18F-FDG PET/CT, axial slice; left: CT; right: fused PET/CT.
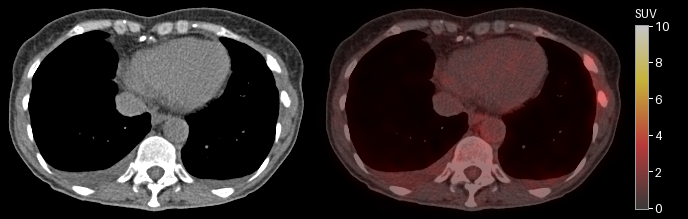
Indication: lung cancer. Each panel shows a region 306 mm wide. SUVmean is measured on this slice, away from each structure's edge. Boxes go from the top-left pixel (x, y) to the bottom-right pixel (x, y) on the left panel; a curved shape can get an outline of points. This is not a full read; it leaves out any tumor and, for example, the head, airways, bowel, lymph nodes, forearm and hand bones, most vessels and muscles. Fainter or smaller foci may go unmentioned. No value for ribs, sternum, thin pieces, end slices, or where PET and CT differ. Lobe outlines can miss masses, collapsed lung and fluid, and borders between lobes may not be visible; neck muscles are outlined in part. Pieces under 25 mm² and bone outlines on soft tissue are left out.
Thoracic level.
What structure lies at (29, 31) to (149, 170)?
Lower lobe of the right lung, mean SUV 0.4.
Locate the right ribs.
At (72, 26) to (82, 33) and (29, 60) to (39, 75) and (23, 94) to (28, 108) and (27, 125) to (31, 139) and (37, 154) to (49, 172) and (118, 163) to (136, 181) and (72, 186) to (91, 195).
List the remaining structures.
Right atrium: (130, 79) to (143, 91)
Aorta: (163, 117) to (188, 142); mean SUV 1.5
Left paraspinal muscles: (160, 185) to (211, 205); mean SUV 0.7
Left ventricle: (180, 46) to (225, 98); mean SUV 1.0
Vertebrae (parts of two levels): (134, 137) to (177, 190) and (149, 185) to (162, 205); mean SUV 1.5
Heart muscle: outline (209, 40) (222, 43) (231, 56) (231, 70) (225, 87) (216, 98) (200, 107) (184, 108) (172, 104) (166, 95) (170, 79) (184, 57); mean SUV 1.0
IVC: (115, 92) to (145, 116); mean SUV 1.0
Right ventricle: (132, 37) to (203, 93); mean SUV 1.0
Right paraspinal muscles: (104, 185) to (149, 204); mean SUV 0.8
Left ribs: (218, 28) to (231, 35) and (267, 54) to (279, 70) and (281, 91) to (290, 105) and (277, 123) to (280, 139) and (251, 157) to (268, 179) and (175, 165) to (193, 181) and (214, 188) to (233, 196)
Upper lobe of the left lung: (221, 37) to (259, 68)
Lower lobe of the left lung: (181, 56) to (277, 182); mean SUV 0.5